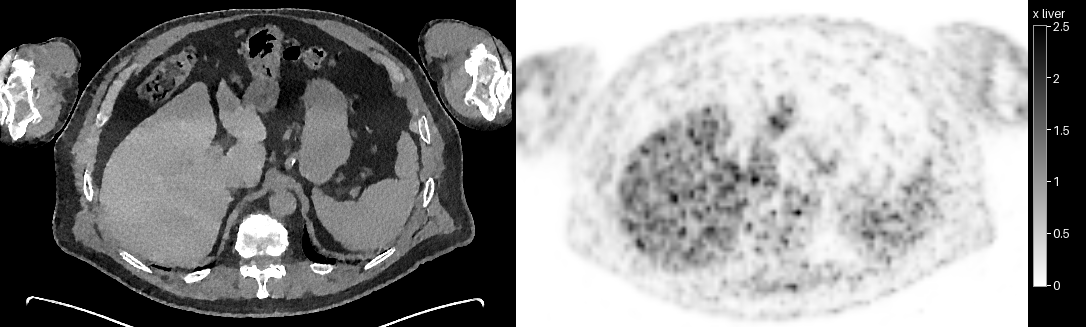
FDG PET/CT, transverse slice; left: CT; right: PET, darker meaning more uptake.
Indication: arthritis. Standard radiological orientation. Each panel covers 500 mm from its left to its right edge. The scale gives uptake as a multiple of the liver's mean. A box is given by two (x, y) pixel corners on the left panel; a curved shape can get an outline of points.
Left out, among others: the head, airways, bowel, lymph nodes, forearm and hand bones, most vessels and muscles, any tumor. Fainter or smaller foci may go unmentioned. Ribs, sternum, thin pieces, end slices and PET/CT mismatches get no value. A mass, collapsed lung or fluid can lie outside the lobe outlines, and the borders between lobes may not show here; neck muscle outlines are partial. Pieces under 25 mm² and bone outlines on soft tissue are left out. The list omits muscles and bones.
Abdominal level.
Right adrenal gland: (230, 190)-(237, 200). The liver is at (100, 82)-(264, 266), here 1.0 times the whole liver's mean. Left lower lobe at (302, 233)-(324, 261). Spleen (313, 130)-(420, 250): mean uptake 0.8 times the liver's. Stomach (299, 81)-(350, 181) and (242, 27)-(280, 114): mean uptake 0.3 times the liver's; in or next to it: peak uptake 2.1 times the liver's mean. Aorta (269, 190)-(297, 215): mean uptake 0.9 times the liver's. The inferior vena cava is at (226, 171)-(249, 187), mean uptake 1.7 times the liver's. Portal and splenic vein at (207, 145)-(220, 160).